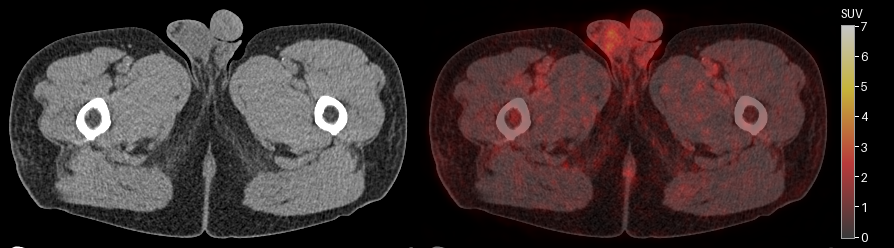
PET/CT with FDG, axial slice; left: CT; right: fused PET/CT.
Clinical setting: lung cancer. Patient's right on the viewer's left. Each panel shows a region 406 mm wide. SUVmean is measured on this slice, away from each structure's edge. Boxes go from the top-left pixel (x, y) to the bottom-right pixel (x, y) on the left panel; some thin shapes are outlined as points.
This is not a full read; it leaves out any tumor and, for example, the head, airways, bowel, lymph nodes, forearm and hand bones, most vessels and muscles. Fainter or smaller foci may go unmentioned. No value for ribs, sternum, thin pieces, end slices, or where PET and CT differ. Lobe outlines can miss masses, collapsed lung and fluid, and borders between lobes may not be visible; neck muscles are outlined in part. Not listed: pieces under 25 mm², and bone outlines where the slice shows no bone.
Upper thighs.
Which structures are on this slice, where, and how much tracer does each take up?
| Structure | Location | Uptake |
|---|---|---|
| left gluteus maximus | (249, 148) to (358, 211) | SUVmean 0.7 |
| right gluteus maximus | (64, 152) to (169, 207) | SUVmean 0.6 |
| left femur | (314, 95) to (347, 134) | SUVmean 0.9 |
| right femur | (76, 98) to (110, 139) | SUVmean 1.0 |